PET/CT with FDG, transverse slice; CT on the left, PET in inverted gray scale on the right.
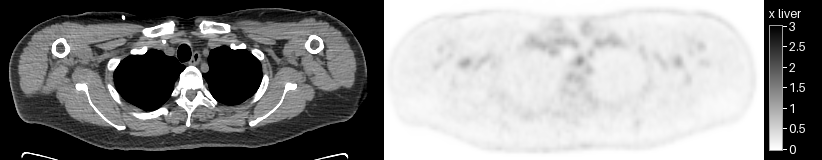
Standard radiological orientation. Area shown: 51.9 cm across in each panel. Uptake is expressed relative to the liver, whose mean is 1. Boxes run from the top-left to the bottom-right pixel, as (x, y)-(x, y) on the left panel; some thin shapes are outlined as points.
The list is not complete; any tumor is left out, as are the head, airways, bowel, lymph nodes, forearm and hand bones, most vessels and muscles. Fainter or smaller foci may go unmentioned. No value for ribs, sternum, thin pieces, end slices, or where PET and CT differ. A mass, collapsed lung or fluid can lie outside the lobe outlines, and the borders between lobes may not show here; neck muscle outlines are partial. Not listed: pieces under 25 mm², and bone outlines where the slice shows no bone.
Lower neck and top of the chest.
[{"structure": "left upper lobe", "location": "(204, 47)-(260, 104)", "uptake": "mean uptake 0.2 times the liver's"}, {"structure": "right upper lobe", "location": "(114, 50)-(182, 108)", "uptake": "mean uptake 0.2 times the liver's"}, {"structure": "left deep back muscles", "location": "(193, 106)-(213, 122)", "uptake": "mean uptake 0.3 times the liver's"}, {"structure": "right deep back muscles", "location": "(166, 106)-(186, 125)", "uptake": "mean uptake 0.3 times the liver's"}, {"structure": "left clavicle", "location": "(200, 21)-(229, 34)", "uptake": "mean uptake 0.4 times the liver's"}, {"structure": "right clavicle", "location": "(143, 22)-(173, 36)", "uptake": "mean uptake 0.4 times the liver's"}, {"structure": "left humerus", "location": "(305, 35)-(323, 53)", "uptake": "mean uptake 0.4 times the liver's"}, {"structure": "right humerus", "location": "(52, 38)-(69, 57)", "uptake": "mean uptake 0.3 times the liver's"}, {"structure": "left scapula", "location": "outline (288, 82) (294, 83) (296, 85) (295, 88) (286, 92) (280, 104) (271, 113) (254, 125) (251, 125) (250, 122) (262, 117) (279, 103)"}, {"structure": "right scapula", "location": "outline (77, 83) (84, 83) (86, 85) (92, 104) (106, 119) (113, 124) (123, 126) (124, 128) (118, 129) (106, 121) (90, 104) (86, 93) (76, 88)"}, {"structure": "vertebrae (parts of two levels)", "location": "(179, 68)-(202, 88) and outline (184, 89) (186, 89) (185, 96) (190, 102) (198, 92) (201, 92) (213, 104) (212, 107) (201, 103) (195, 106) (189, 116) (189, 125) (187, 125) (189, 115) (186, 108) (176, 101) (181, 90)", "uptake": "mean uptake 0.6 times the liver's"}, {"structure": "right ribs", "location": "(131, 47)-(146, 54) and (108, 59)-(119, 69) and (109, 85)-(120, 103) and (172, 87)-(178, 94) and (134, 108)-(167, 118)"}, {"structure": "left ribs", "location": "(231, 44)-(245, 48) and (252, 49)-(262, 59) and (254, 75)-(267, 101) and (203, 87)-(216, 103)"}]